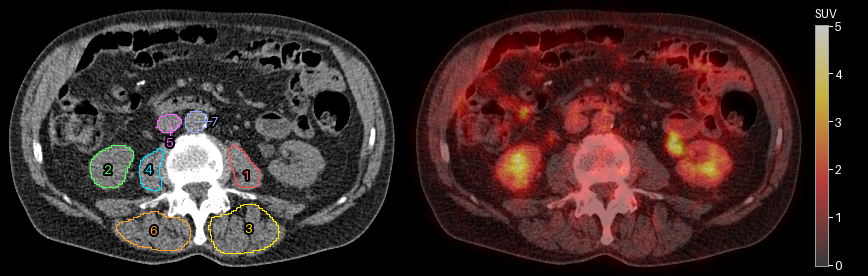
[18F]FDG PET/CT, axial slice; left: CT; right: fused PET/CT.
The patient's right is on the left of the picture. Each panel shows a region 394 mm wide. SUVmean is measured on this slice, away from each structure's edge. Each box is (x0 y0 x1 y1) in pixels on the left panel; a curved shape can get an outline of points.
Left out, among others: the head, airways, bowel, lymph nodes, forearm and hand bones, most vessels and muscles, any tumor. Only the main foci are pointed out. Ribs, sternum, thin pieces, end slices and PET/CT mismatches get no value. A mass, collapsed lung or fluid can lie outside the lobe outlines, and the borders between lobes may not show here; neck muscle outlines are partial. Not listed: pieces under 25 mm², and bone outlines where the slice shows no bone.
The slice passes through the abdomen.
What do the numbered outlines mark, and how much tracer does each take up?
1: left psoas, SUVmean 0.6
2: right kidney, SUVmean 2.8
3: left deep back muscles, SUVmean 0.6
4: right psoas, SUVmean 0.6
5: inferior vena cava, SUVmean 1.7
6: right deep back muscles, SUVmean 0.6
7: aorta, SUVmean 1.7
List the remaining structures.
Left kidney: (268 140 324 186); SUVmean 2.3
Liver: (50 120 53 139)
Vertebrae (parts of two levels): outline 190,138 208,140 219,151 221,172 215,181 220,188 249,193 255,198 243,198 228,192 229,209 223,210 208,195 213,185 207,179 197,179 181,185 187,196 173,215 168,215 170,204 167,201 159,201 155,206 140,206 174,189 167,172 168,162 174,145 and outline 185,199 189,199 197,211 208,199 219,208 216,212 208,213 202,222 204,241 199,244 194,241 197,227 193,216 189,212 182,215 179,212; SUVmean 1.1
Right rib: (34 144 41 159)
Increased uptake in or close to the right kidney lies at (108 156 113 162); peak SUV 4.5 in this picture.
There is increased uptake at (264 138 267 147) (peak SUV 4.4 in this picture).